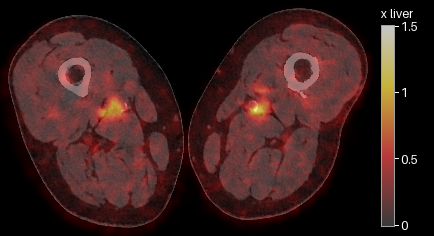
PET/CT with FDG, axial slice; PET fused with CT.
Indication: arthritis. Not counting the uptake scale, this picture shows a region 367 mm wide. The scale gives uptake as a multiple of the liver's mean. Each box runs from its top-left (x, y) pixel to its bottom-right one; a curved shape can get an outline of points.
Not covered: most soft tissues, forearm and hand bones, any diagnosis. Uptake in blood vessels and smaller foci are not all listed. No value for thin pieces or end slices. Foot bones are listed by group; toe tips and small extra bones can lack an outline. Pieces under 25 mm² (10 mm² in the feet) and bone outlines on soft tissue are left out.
Thigh level.
[{"structure": "left femur", "location": "(284, 51) to (320, 93)", "uptake": "mean uptake 0.2 times the liver's"}, {"structure": "right femur", "location": "(57, 55) to (91, 96)", "uptake": "mean uptake 0.2 times the liver's"}]